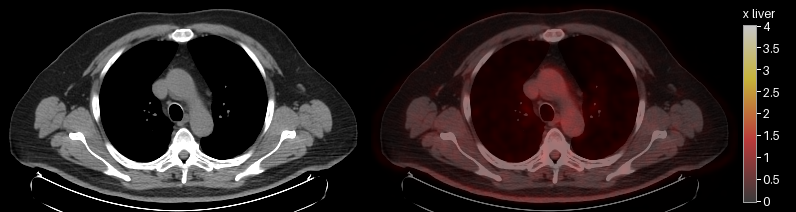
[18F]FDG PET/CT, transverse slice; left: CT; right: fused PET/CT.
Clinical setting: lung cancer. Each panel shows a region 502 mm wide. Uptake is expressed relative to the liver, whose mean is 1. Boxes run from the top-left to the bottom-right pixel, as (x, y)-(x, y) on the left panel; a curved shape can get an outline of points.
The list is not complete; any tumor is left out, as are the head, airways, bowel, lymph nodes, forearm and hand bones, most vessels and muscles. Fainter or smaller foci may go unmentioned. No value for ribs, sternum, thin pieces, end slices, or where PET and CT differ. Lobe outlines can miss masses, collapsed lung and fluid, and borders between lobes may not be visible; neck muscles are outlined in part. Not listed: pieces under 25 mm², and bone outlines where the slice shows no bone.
The slice passes through the chest.
Lower lobe of the left lung at (201, 141)-(235, 159). Upper lobe of the left lung, (188, 36)-(266, 153), about 0.3 x liver. Upper lobe of the right lung (99, 41)-(176, 161): about 0.3 x liver. Aorta (167, 69)-(212, 136): about 0.8 x liver. Left paraspinal muscles (188, 166)-(210, 181): about 0.4 x liver. The right paraspinal muscles are at (158, 166)-(180, 181), about 0.5 x liver. Left scapula at outline (285, 130) (294, 131) (294, 136) (283, 139) (278, 147) (261, 161) (262, 170) (244, 174) (236, 179) (239, 173) (271, 152) (277, 146) (281, 134). Right scapula: outline (71, 132) (80, 132) (83, 135) (87, 146) (92, 152) (120, 172) (127, 175) (129, 179) (107, 173) (106, 165) (95, 156) (82, 141) (78, 139) (72, 139) (69, 136). The sternum is at (172, 29)-(193, 41). Vertebrae (parts of two levels), (172, 129)-(195, 150) and outline (176, 151) (178, 151) (177, 157) (181, 164) (176, 163) (163, 171) (159, 171) (159, 166) (172, 158) and outline (190, 151) (196, 158) (209, 165) (211, 169) (207, 170) (194, 163) (187, 164) (186, 161) (191, 154) and (182, 166)-(186, 182), about 0.6 x liver. Right ribs: (102, 51)-(121, 74) and (93, 96)-(99, 120) and outline (106, 144) (126, 159) (136, 163) (154, 161) (163, 156) (170, 147) (172, 151) (171, 155) (155, 168) (134, 168) (119, 162). Left ribs: (243, 45)-(264, 76) and (265, 101)-(273, 131) and outline (196, 146) (204, 155) (221, 161) (249, 155) (238, 164) (216, 168) (197, 156).